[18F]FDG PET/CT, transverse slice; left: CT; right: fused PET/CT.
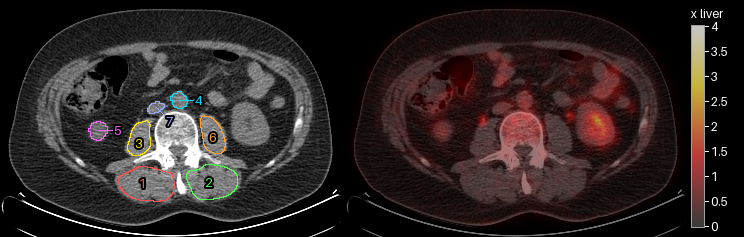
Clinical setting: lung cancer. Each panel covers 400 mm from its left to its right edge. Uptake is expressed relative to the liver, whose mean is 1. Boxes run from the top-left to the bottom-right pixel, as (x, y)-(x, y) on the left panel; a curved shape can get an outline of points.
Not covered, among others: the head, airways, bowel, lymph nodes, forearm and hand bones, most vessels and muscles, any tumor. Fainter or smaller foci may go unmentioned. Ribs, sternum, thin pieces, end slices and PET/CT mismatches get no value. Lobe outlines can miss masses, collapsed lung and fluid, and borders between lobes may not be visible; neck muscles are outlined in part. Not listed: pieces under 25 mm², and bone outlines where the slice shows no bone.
Abdominal level.
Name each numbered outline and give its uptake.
1: right paraspinal muscles, about 0.2 x liver
2: left paraspinal muscles, about 0.2 x liver
3: right psoas muscle, about 0.3 x liver
4: aorta, about 0.8 x liver
5: right kidney
6: left psoas muscle, about 0.2 x liver
7: IVC
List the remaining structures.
Left kidney: (232, 103)-(269, 144); about 1.2 x liver
Vertebrae (parts of two levels): outline (171, 112) (184, 113) (193, 120) (198, 148) (219, 161) (218, 163) (202, 156) (198, 159) (197, 167) (194, 167) (192, 160) (185, 154) (188, 148) (184, 144) (171, 144) (167, 148) (169, 154) (164, 160) (164, 169) (153, 158) (134, 161) (156, 149) (156, 124) (164, 114) and (167, 156)-(173, 166) and (185, 158)-(191, 165) and (177, 175)-(185, 193); about 0.9 x liver
Right rib: (76, 159)-(83, 165)
Left ribs: (294, 120)-(301, 131) and (267, 161)-(273, 166)
Increased uptake in or close to the left kidney lies at (249, 116)-(255, 124); up to 2.4 x liver.